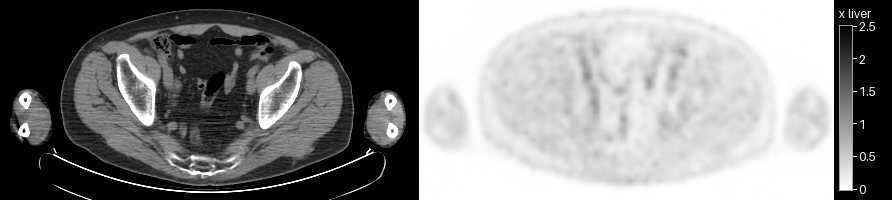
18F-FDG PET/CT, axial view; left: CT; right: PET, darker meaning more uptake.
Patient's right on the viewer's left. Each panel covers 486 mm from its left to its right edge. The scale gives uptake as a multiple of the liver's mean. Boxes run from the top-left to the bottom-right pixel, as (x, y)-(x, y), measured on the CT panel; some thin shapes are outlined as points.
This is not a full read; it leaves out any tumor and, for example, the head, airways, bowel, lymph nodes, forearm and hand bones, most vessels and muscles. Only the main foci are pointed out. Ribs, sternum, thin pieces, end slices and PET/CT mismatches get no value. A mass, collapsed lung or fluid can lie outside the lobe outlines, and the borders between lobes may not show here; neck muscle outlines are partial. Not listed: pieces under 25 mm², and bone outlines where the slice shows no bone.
The slice passes through the pelvis.
[{"structure": "left external iliac artery", "location": "(247, 66)-(258, 77)"}, {"structure": "right external iliac artery", "location": "(159, 56)-(166, 68)"}, {"structure": "left external iliac vein", "location": "(246, 78)-(254, 94)"}, {"structure": "right external iliac vein", "location": "(163, 67)-(172, 89)"}, {"structure": "left gluteus maximus", "location": "outline (315, 128) (324, 130) (306, 152) (279, 156) (246, 172) (237, 171) (239, 164) (271, 141) (299, 130)", "uptake": "about 0.3 x liver"}, {"structure": "right gluteus maximus", "location": "outline (83, 116) (132, 136) (157, 152) (166, 161) (170, 171) (160, 170) (117, 150) (89, 127)", "uptake": "about 0.4 x liver"}, {"structure": "left gluteus medius", "location": "(274, 69)-(338, 134)", "uptake": "about 0.4 x liver"}, {"structure": "right gluteus medius", "location": "(76, 64)-(117, 123) and (128, 125)-(137, 133)", "uptake": "about 0.4 x liver"}, {"structure": "left gluteus minimus", "location": "outline (314, 67) (319, 72) (313, 94) (298, 112) (280, 121) (301, 94) (307, 71)", "uptake": "about 0.3 x liver"}, {"structure": "right gluteus minimus", "location": "outline (101, 58) (107, 61) (112, 84) (133, 117) (117, 110) (102, 91) (97, 78) (97, 64)", "uptake": "about 0.4 x liver"}, {"structure": "left iliopsoas muscle", "location": "outline (299, 51) (307, 54) (305, 60) (290, 62) (272, 83) (261, 88) (257, 85) (256, 77) (263, 67)", "uptake": "about 0.4 x liver"}, {"structure": "right iliopsoas muscle", "location": "(112, 44)-(159, 80)", "uptake": "about 0.4 x liver"}, {"structure": "left iliac bone", "location": "(259, 62)-(301, 128)", "uptake": "about 0.4 x liver"}, {"structure": "right iliac bone", "location": "(117, 54)-(155, 125)", "uptake": "about 0.5 x liver"}, {"structure": "sacrum", "location": "(167, 153)-(240, 175)", "uptake": "about 0.3 x liver"}]